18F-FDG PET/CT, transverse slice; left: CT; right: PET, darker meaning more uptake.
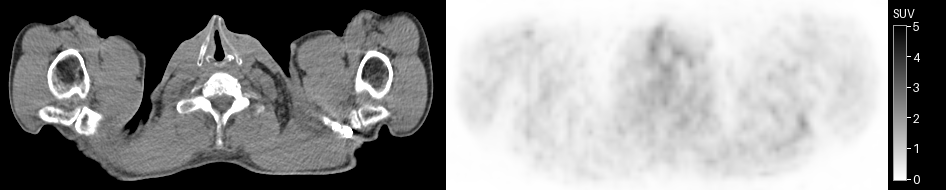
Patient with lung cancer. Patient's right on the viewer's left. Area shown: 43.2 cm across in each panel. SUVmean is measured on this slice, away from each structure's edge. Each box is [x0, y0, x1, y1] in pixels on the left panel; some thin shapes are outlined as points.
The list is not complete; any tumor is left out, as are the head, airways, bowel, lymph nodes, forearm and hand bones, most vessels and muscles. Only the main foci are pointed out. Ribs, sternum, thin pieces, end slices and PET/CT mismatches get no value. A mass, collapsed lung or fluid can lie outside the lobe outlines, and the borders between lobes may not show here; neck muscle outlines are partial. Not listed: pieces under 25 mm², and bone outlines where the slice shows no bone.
The slice passes through the lower neck.
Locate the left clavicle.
At [321, 116, 339, 129] and [349, 112, 360, 126].
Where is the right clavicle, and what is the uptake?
At [75, 107, 103, 134]; mean SUV 0.8.
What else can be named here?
Vertebrae (parts of two levels): outline 215,73 225,73 236,79 242,95 249,92 256,95 247,98 244,108 228,115 221,127 221,135 214,115 202,107 208,106 221,116 237,99 225,92 203,94 205,83 and [177, 98, 210, 112]; mean SUV 1.4
Right scapula: [40, 101, 82, 124]; mean SUV 0.3
Left humerus: [355, 50, 392, 103]; mean SUV 0.5
Left paraspinal muscles (part): [228, 116, 251, 143]; mean SUV 1.1
Right paraspinal muscles (part): [183, 115, 211, 145]; mean SUV 1.0
Left scapula: [359, 102, 388, 124]; mean SUV 0.4
Right humerus: [47, 49, 89, 101]; mean SUV 0.6